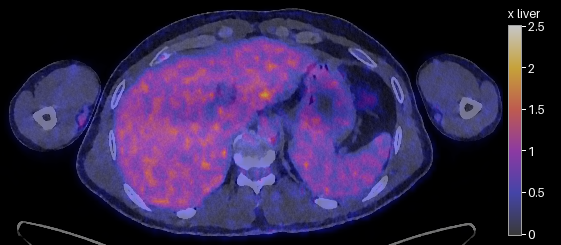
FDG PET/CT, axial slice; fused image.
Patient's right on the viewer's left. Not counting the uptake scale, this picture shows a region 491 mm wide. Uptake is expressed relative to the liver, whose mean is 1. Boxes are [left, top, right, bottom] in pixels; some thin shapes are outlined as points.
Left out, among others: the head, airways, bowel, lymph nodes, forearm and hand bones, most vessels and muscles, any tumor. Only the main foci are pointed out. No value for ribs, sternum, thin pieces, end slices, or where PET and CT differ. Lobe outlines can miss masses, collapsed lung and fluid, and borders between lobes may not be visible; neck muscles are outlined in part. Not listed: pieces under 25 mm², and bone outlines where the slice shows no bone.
The slice passes through the abdomen.
[{"structure": "liver", "location": "[115, 35, 320, 208]", "uptake": "here 1.0 times the whole liver's mean"}, {"structure": "spleen", "location": "[289, 132, 391, 196]", "uptake": "mean uptake 0.8 times the liver's"}, {"structure": "stomach", "location": "[289, 57, 355, 142]", "uptake": "mean uptake 0.7 times the liver's"}, {"structure": "aorta", "location": "[256, 120, 277, 136]", "uptake": "mean uptake 0.7 times the liver's"}, {"structure": "inferior vena cava", "location": "[223, 124, 239, 137]"}, {"structure": "portal and splenic vein", "location": "[218, 80, 229, 103]"}, {"structure": "left deep back muscles", "location": "[263, 187, 316, 220]", "uptake": "mean uptake 0.2 times the liver's"}, {"structure": "right deep back muscles", "location": "[203, 189, 253, 223]", "uptake": "mean uptake 0.2 times the liver's"}, {"structure": "left humerus", "location": "[459, 97, 481, 119]", "uptake": "mean uptake 0.1 times the liver's"}, {"structure": "right humerus", "location": "[34, 106, 56, 128]", "uptake": "mean uptake 0.2 times the liver's"}, {"structure": "vertebrae (parts of two levels)", "location": "[236, 132, 263, 142] and [236, 157, 272, 166] and [238, 174, 246, 179] and [236, 177, 275, 194]"}, {"structure": "right ribs", "location": "[149, 47, 170, 64] and [111, 82, 124, 109] and [109, 132, 116, 160] and [125, 186, 150, 211] and [177, 208, 196, 217]"}, {"structure": "left ribs", "location": "[351, 50, 376, 66] and [391, 78, 402, 103] and [394, 127, 401, 154] and [362, 176, 387, 201] and [314, 198, 337, 208]"}]